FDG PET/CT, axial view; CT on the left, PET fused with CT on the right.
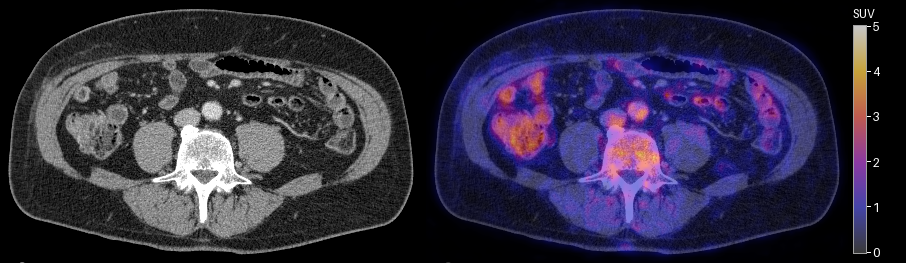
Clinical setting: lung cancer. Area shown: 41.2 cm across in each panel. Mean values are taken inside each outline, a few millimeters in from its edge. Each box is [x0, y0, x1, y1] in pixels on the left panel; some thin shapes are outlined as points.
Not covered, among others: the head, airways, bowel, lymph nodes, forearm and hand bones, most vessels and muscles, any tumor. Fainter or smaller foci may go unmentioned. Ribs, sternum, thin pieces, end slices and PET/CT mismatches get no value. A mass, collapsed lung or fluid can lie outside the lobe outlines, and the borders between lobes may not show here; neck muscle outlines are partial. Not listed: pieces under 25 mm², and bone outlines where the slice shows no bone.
The slice passes through the abdomen.
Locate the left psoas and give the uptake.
At [236, 123, 281, 171]; SUVmean 0.9.
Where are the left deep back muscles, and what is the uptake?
At [212, 189, 277, 234]; SUVmean 1.0.
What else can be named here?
Inferior vena cava: [175, 108, 200, 125]; SUVmean 2.0
Vertebra: outline 190,126 199,132 215,132 226,138 231,146 234,170 249,180 247,184 236,184 227,190 215,185 207,195 203,222 194,184 181,187 174,179 153,181 175,170 181,132; SUVmean 2.5
Aorta: [202, 103, 221, 119]
Right psoas: [135, 123, 174, 170]; SUVmean 0.8
Right deep back muscles: [127, 188, 197, 233]; SUVmean 1.1